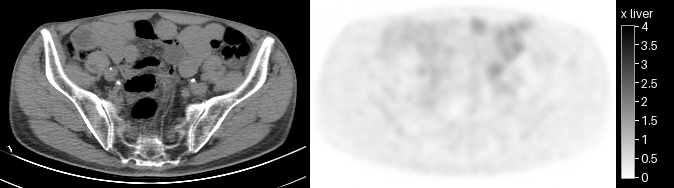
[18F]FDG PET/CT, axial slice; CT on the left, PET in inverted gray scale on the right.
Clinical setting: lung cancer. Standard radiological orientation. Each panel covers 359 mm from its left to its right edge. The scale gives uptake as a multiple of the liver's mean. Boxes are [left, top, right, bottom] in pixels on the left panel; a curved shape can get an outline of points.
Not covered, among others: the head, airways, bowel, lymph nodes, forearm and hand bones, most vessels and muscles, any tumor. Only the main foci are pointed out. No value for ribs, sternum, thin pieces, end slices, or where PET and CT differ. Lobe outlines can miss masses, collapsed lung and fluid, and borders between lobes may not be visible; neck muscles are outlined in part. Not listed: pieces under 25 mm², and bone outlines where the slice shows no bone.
Pelvic level.
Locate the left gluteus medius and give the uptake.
Outline 283,62 291,70 292,85 281,110 273,117 258,118 219,135 220,129 235,113 272,86 280,74; mean uptake 0.3 times the liver's.
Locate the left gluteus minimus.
Outline 273,50 276,50 279,56 274,82 257,98 235,108 265,81.
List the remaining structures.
Left iliopsoas: [201, 56, 244, 92] and [255, 44, 259, 53]; mean uptake 0.3 times the liver's
Right iliac artery: [109, 67, 115, 71]
Left gluteus maximus: outline 256,125 264,125 266,132 255,142 204,162 192,161 226,138; mean uptake 0.3 times the liver's
Left ilium: outline 268,37 273,42 264,81 258,89 234,105 205,143 198,150 192,151 192,129 204,112 205,102 233,92 245,81; mean uptake 0.3 times the liver's
Right gluteus maximus: outline 34,119 50,122 83,142 102,149 113,159 113,163 82,158 48,143 33,130 31,121; mean uptake 0.3 times the liver's
Right gluteus minimus: outline 38,43 43,72 68,103 43,88 35,79 31,56; mean uptake 0.3 times the liver's
Left iliac vein: [190, 83, 207, 94]
Right gluteus medius: outline 24,59 27,60 36,83 74,112 83,123 81,127 74,128 52,117 33,115 25,109 16,86 18,67; mean uptake 0.3 times the liver's
Right ilium: outline 42,29 48,31 60,67 67,78 100,100 110,126 108,145 104,147 99,142 75,104 48,80; mean uptake 0.4 times the liver's
Sacrum: outline 102,101 113,105 119,119 113,125 119,128 121,139 135,146 140,139 150,138 158,139 167,147 177,144 180,133 176,128 185,121 187,108 190,105 203,104 203,109 192,125 190,150 182,154 176,164 164,162 159,166 139,165 132,158 122,162 110,146 111,123; mean uptake 0.3 times the liver's
Right iliac vein: [104, 70, 115, 80]
Right iliopsoas: [58, 49, 108, 87]; mean uptake 0.3 times the liver's